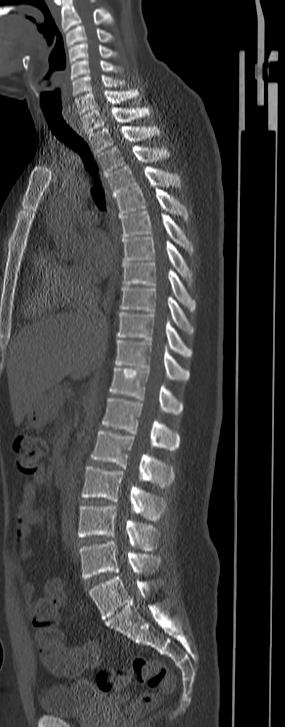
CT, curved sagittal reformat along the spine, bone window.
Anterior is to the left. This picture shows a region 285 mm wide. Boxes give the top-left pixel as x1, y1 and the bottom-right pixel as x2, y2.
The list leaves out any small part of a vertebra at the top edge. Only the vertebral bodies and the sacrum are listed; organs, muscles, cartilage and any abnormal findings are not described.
The C2 vertebra is at x1=61 y1=0 x2=80 y2=32 (cut by the top edge). C3 at x1=65 y1=26 x2=84 y2=42. C4: x1=68 y1=45 x2=87 y2=59. C5 at x1=72 y1=61 x2=88 y2=74. The C6 vertebra is at x1=73 y1=76 x2=91 y2=90. The C7 vertebra is at x1=76 y1=95 x2=95 y2=110. The T1 vertebra is at x1=82 y1=111 x2=102 y2=130. T2 at x1=89 y1=130 x2=111 y2=149. The T3 vertebra is at x1=100 y1=149 x2=123 y2=170. T4: x1=107 y1=168 x2=134 y2=191. The T5 vertebra is at x1=116 y1=188 x2=143 y2=212. T6 at x1=121 y1=213 x2=150 y2=236. T7: x1=124 y1=237 x2=153 y2=259. T8 at x1=124 y1=263 x2=155 y2=283. T9 at x1=121 y1=288 x2=155 y2=310. The T10 vertebra is at x1=119 y1=314 x2=153 y2=337. T11 at x1=117 y1=342 x2=150 y2=367. T12: x1=111 y1=368 x2=147 y2=395. L1: x1=103 y1=399 x2=140 y2=431. L2 at x1=93 y1=432 x2=133 y2=465. L3 at x1=82 y1=467 x2=121 y2=500. L4: x1=78 y1=507 x2=116 y2=536. L5 at x1=81 y1=542 x2=117 y2=576. Sacrum and coccyx at x1=90 y1=577 x2=194 y2=717.